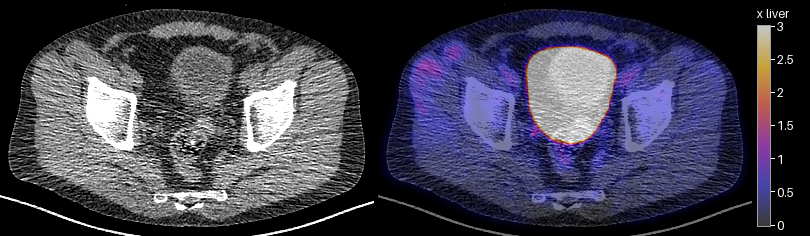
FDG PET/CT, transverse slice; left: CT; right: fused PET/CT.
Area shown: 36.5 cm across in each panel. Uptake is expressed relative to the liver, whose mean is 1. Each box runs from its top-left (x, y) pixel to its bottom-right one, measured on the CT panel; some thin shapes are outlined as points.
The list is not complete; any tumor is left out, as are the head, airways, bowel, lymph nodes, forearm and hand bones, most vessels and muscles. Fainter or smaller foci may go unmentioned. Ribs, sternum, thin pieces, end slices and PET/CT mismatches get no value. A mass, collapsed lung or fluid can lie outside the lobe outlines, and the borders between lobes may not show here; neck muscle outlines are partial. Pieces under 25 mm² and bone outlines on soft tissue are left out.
Pelvis.
Bladder (169, 46) to (231, 107): peak above the display maximum of 3 x liver. Left external iliac or femoral artery: (253, 62) to (263, 73). Right external iliac or femoral artery at (119, 62) to (131, 72). Left external iliac or femoral vein: (239, 68) to (254, 84). Right external iliac or femoral vein at (127, 70) to (141, 86). Left gluteus maximus, (227, 144) to (337, 212), about 0.2 x liver. Right gluteus maximus, outline (41, 139) (68, 153) (128, 174) (148, 190) (154, 209) (148, 213) (136, 212) (47, 169) (39, 158), about 0.2 x liver. Left gluteus medius (275, 73) to (343, 163): about 0.4 x liver. Right gluteus medius (32, 70) to (83, 152): about 0.6 x liver. The left gluteus minimus is at outline (309, 76) (312, 77) (311, 113) (291, 140) (281, 144) (298, 112) (302, 80), about 0.3 x liver. The right gluteus minimus is at outline (68, 77) (74, 79) (84, 116) (101, 143) (88, 138) (68, 112) (64, 99), about 0.4 x liver. Left iliopsoas muscle, (253, 53) to (303, 87), about 0.4 x liver. Right iliopsoas muscle (81, 51) to (129, 89): about 0.4 x liver. Left iliac bone and acetabulum, (244, 79) to (295, 152), about 0.5 x liver. The right iliac bone and acetabulum are at (85, 76) to (137, 150), about 0.5 x liver. The sacrum is at (153, 190) to (226, 209), about 0.3 x liver.
Increased uptake in or close to the bladder lies at (148, 47) to (238, 142); peak above the display maximum of 3 x liver. The bladder's area of uptake on PET is larger than its outline on the CT.